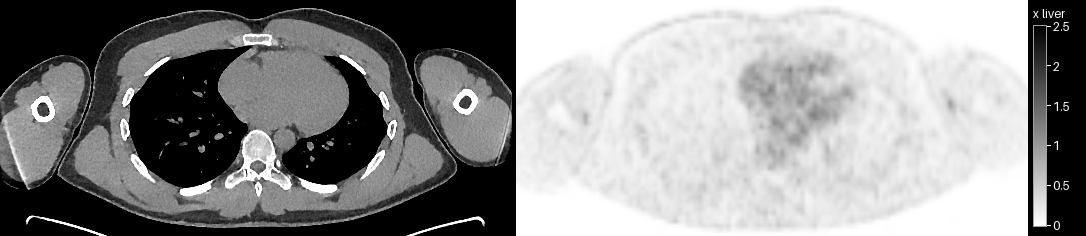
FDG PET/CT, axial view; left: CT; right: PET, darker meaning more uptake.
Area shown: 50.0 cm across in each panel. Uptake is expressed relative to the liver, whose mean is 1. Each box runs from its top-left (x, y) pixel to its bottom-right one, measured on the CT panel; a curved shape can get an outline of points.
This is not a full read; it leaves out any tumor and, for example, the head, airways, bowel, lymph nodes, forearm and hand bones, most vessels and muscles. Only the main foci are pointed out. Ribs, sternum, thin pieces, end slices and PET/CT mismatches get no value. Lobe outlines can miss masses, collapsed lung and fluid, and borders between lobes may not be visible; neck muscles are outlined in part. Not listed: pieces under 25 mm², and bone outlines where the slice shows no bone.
The slice passes through the chest.
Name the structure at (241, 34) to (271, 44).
Sternum.
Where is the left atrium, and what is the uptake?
At (238, 97) to (296, 124); mean uptake 0.7 times the liver's.
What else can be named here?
Left ribs: (340, 56) to (365, 73) and (380, 93) to (388, 109) and (388, 120) to (396, 139) and (361, 151) to (384, 178) and (298, 179) to (336, 192)
Myocardium: outline (300, 73) (334, 73) (344, 80) (350, 99) (344, 115) (334, 126) (314, 133) (304, 132) (298, 127) (297, 119) (308, 124) (328, 119) (340, 103) (340, 90) (330, 79) (313, 83) (280, 81) (283, 77); mean uptake 0.4 times the liver's
Left ventricle: (272, 80) to (339, 123); mean uptake 0.8 times the liver's
Aorta: (275, 129) to (295, 149); mean uptake 0.8 times the liver's
Left humerus: (454, 89) to (478, 114); mean uptake 0.1 times the liver's
Right humerus: (30, 96) to (54, 121); mean uptake 0.1 times the liver's
Right deep back muscles: (208, 182) to (254, 210); mean uptake 0.3 times the liver's
Right middle lobe: (133, 46) to (246, 111); mean uptake 0.2 times the liver's
Left deep back muscles: (263, 184) to (307, 209); mean uptake 0.2 times the liver's
Right lower lobe: (129, 98) to (246, 186); mean uptake 0.3 times the liver's
Left lower lobe: (282, 129) to (380, 184); mean uptake 0.3 times the liver's
Right ribs: (144, 57) to (168, 75) and (123, 88) to (133, 106) and (121, 119) to (128, 139) and (131, 154) to (153, 181) and (180, 181) to (214, 195)
Right atrium: (218, 57) to (267, 104); mean uptake 0.8 times the liver's
Left upper lobe: (330, 56) to (387, 140); mean uptake 0.2 times the liver's
Right ventricle: (260, 51) to (331, 83); mean uptake 0.7 times the liver's
Vertebrae (parts of two levels): (226, 130) to (291, 189) and (256, 184) to (260, 197); mean uptake 0.6 times the liver's